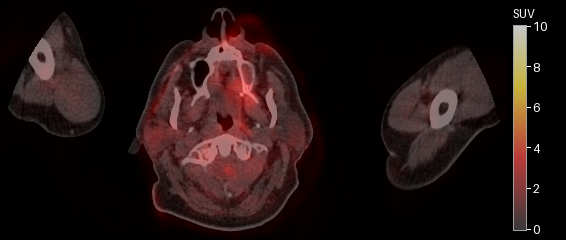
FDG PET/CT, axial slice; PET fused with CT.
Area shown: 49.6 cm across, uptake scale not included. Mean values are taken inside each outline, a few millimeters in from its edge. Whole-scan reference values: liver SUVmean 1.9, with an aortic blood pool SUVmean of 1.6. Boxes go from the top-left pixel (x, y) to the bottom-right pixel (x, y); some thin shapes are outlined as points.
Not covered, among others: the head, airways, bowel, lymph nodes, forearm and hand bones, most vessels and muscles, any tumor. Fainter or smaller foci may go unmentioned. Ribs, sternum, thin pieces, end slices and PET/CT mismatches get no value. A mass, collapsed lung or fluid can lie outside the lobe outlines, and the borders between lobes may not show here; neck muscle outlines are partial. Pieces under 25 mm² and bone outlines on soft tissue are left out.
Level of the upper cervical spine.
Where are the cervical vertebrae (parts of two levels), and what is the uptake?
At (182, 135) to (267, 165) and (218, 143) to (230, 154); SUVmean 2.0.
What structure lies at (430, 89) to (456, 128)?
Left humerus, SUVmean 0.5.
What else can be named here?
Right humerus: (29, 40) to (53, 80); SUVmean 0.8
A focus of increased uptake lies at the level of the upper neck, over 4 cm in front of the spine, at (226, 71) to (256, 108); peak SUV 3.9 in this picture. There is a focus of increased uptake at the level of the upper neck, over 4 cm in front of the spine, near the midline (peak SUV 3.2 in this picture), at (223, 33) to (237, 45). A focus of increased uptake lies at the level of the upper neck, left of the midline, in front of the spine, at (237, 115) to (248, 133); peak SUV 3.2 in this picture.